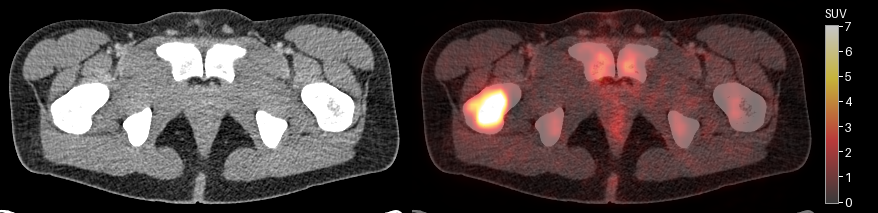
PET/CT with FDG, axial view; left: CT; right: fused PET/CT.
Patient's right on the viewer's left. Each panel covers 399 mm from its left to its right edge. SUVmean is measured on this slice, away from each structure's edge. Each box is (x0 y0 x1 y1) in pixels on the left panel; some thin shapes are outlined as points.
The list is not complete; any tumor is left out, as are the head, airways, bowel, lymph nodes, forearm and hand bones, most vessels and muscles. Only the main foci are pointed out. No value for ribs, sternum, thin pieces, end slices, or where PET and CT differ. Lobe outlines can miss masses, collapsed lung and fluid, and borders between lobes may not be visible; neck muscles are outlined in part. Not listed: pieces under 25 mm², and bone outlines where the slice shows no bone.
Pelvic level.
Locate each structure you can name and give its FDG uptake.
[{"structure": "left gluteus maximus", "location": "(226 135 352 180)", "uptake": "SUVmean 0.6"}, {"structure": "right gluteus maximus", "location": "(45 132 179 177)", "uptake": "SUVmean 0.7"}, {"structure": "left iliopsoas", "location": "(294 55 319 79)", "uptake": "SUVmean 0.8"}, {"structure": "right iliopsoas", "location": "(83 52 110 77)", "uptake": "SUVmean 0.8"}, {"structure": "left pubic bone", "location": "(205 44 244 82)", "uptake": "SUVmean 2.3"}, {"structure": "left ischium", "location": "(256 111 285 147)", "uptake": "SUVmean 1.2"}, {"structure": "right pubic bone", "location": "(157 43 202 80)", "uptake": "SUVmean 2.2"}, {"structure": "right ischium", "location": "(123 108 150 145)", "uptake": "SUVmean 1.1"}, {"structure": "left femur", "location": "(301 83 354 131)", "uptake": "SUVmean 0.8"}, {"structure": "right femur", "location": "(51 83 109 133)", "uptake": "no mean, as the focus overlaps it"}]
There is a focus of increased uptake in the right femur (peak above SUV 7, the top of the scale), at (59 90 94 126).